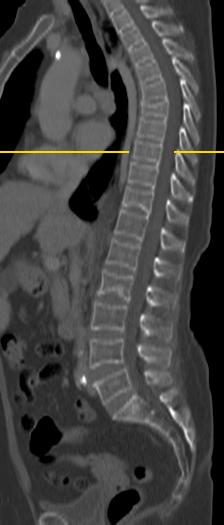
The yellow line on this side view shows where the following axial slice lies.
The slice is at T9.
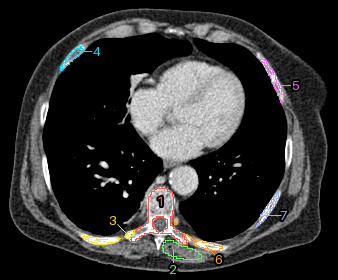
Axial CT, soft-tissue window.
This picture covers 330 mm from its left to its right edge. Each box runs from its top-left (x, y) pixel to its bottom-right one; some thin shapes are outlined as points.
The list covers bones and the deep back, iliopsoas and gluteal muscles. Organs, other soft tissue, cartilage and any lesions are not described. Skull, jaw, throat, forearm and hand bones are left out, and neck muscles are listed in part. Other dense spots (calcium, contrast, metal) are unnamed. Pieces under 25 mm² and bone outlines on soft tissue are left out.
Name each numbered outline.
1: T9 vertebra
2: left deep back muscles
3: right 9th rib
4: right 6th rib
5: left 6th rib
6: left 9th rib
7: left 8th rib
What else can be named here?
Part of T8: (154, 237) to (162, 248)
Left 7th rib: (285, 139) to (290, 167)
Right 7th rib: (40, 103) to (47, 127)
Right 8th rib: (43, 156) to (50, 191)
Right deep back muscles: (116, 237) to (153, 255)